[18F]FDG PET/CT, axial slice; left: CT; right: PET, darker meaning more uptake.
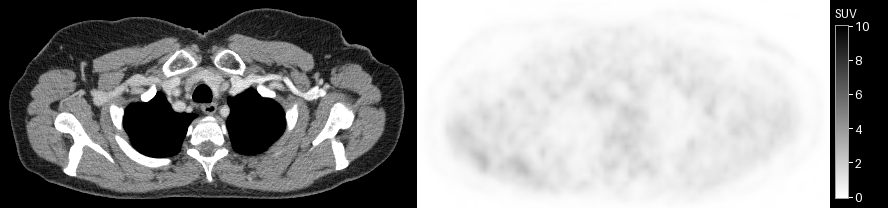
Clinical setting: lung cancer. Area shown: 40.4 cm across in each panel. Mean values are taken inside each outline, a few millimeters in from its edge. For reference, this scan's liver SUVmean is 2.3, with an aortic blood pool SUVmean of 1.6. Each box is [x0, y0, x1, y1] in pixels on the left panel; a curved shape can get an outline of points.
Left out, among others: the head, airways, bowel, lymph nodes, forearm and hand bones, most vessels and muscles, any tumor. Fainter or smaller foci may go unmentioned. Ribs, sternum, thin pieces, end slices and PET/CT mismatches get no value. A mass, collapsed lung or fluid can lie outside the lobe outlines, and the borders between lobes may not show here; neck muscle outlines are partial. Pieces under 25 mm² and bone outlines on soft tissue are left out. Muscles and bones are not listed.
Level of the thoracic inlet.
| Structure | Location | Uptake |
|---|---|---|
| left upper lobe | [226, 88, 285, 154] | SUVmean 0.5, well below the liver |
| right upper lobe | [122, 92, 196, 157] | SUVmean 0.5, well below the liver |
| left thyroid lobe | [205, 70, 222, 96] | - |
| right thyroid lobe | [185, 70, 204, 91] | - |